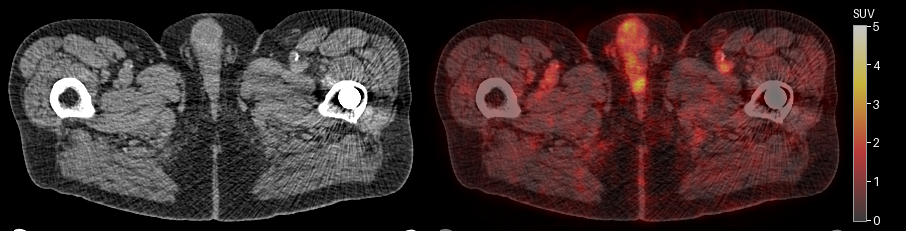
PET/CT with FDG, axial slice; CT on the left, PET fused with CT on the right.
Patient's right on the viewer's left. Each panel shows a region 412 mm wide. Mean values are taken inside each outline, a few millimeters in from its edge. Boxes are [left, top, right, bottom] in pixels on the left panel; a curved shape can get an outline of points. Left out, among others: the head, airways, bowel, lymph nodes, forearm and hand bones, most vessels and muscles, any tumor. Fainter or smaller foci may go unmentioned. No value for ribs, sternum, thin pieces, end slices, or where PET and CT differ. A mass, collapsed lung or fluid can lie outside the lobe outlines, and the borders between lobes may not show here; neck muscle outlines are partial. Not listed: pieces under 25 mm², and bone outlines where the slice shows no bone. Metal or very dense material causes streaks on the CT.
Upper thighs.
[{"structure": "left gluteus maximus", "location": "[258, 137, 375, 197]", "uptake": "SUVmean 0.7"}, {"structure": "right gluteus maximus", "location": "[61, 134, 172, 199]", "uptake": "SUVmean 0.7"}, {"structure": "left femur", "location": "[318, 80, 366, 122]", "uptake": "SUVmean 0.5"}, {"structure": "right femur", "location": "[50, 77, 94, 118]", "uptake": "SUVmean 0.5"}]